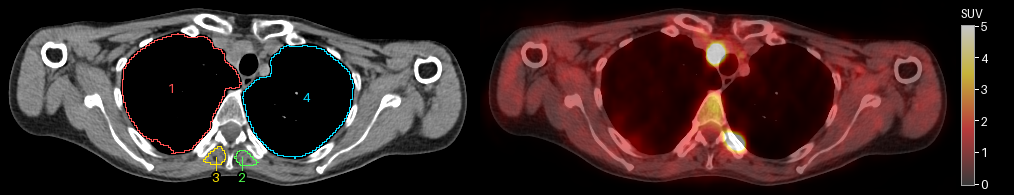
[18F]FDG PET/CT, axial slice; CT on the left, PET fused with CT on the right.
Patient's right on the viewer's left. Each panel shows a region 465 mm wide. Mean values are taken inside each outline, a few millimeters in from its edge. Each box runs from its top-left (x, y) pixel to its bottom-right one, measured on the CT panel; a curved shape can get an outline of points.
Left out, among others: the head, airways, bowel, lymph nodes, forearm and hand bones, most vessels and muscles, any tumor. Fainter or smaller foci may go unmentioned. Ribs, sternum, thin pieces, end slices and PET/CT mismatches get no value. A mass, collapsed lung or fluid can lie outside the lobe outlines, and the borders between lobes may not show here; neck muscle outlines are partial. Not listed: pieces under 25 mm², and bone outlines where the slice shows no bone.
Chest.
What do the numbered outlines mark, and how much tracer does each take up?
1: right upper lobe, SUVmean 0.6
2: left deep back muscles, SUVmean 1.2
3: right deep back muscles, SUVmean 0.9
4: left upper lobe, SUVmean 0.4
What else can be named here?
Right lower lobe: (153, 140) to (172, 153)
Left clavicle: (254, 21) to (294, 39); SUVmean 1.1
Right clavicle: (192, 14) to (229, 32); SUVmean 1.3
Left humerus: (414, 56) to (441, 83); SUVmean 0.5
Right humerus: (41, 42) to (66, 67); SUVmean 0.9
Left scapula: outline (387, 94) (398, 96) (399, 103) (383, 109) (363, 140) (339, 153) (319, 172) (317, 167) (325, 164) (337, 152) (353, 145) (361, 137)
Right scapula: outline (94, 93) (100, 98) (116, 136) (134, 155) (151, 164) (151, 169) (135, 159) (115, 140) (105, 125) (105, 116) (101, 110) (89, 107) (85, 103) (85, 97)
Vertebrae (parts of two levels): (214, 91) to (245, 125) and (216, 131) to (224, 142) and (236, 133) to (245, 142) and (199, 140) to (215, 156) and (246, 145) to (261, 158) and (226, 153) to (232, 169); SUVmean 2.9
Right ribs: (182, 26) to (198, 36) and (139, 39) to (152, 47) and (117, 59) to (125, 70) and (116, 89) to (121, 108) and (193, 123) to (216, 152) and (129, 128) to (159, 156)
Left ribs: (286, 34) to (304, 44) and (328, 48) to (339, 58) and (353, 73) to (359, 90) and (347, 106) to (356, 125) and (245, 126) to (267, 154) and (308, 143) to (332, 161)
A focus of increased uptake lies in the chest, near the midline, next to the right upper lobe, at (226, 43) to (245, 64); peak above SUV 5, the top of the scale. Focal uptake at the edge of a left rib, at (244, 131) to (265, 150): peak above SUV 5, the top of the scale.